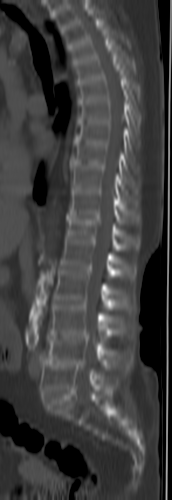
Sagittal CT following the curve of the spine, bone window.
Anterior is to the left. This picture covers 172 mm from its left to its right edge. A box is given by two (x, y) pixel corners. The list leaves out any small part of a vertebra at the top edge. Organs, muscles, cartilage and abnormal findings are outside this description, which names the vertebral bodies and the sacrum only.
Vertebral levels from the top down:
T1: (47, 0)-(65, 11) (cut by the top edge)
T2: (57, 10)-(76, 26)
T3: (64, 29)-(86, 44)
T4: (71, 45)-(95, 64)
T5: (76, 60)-(103, 79)
T6: (81, 80)-(108, 99)
T7: (82, 105)-(110, 120)
T8: (81, 120)-(109, 144)
T9: (76, 145)-(105, 164)
T10: (74, 165)-(102, 189)
T11: (69, 195)-(98, 219)
T12: (69, 220)-(96, 239)
L1: (63, 240)-(93, 269)
L2: (55, 273)-(87, 299)
L3: (53, 305)-(85, 334)
L4: (49, 340)-(86, 360)
L5: (41, 360)-(75, 389)
Sacrum and coccyx: (47, 390)-(144, 484)